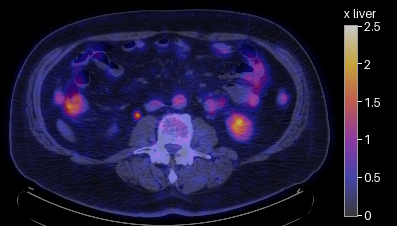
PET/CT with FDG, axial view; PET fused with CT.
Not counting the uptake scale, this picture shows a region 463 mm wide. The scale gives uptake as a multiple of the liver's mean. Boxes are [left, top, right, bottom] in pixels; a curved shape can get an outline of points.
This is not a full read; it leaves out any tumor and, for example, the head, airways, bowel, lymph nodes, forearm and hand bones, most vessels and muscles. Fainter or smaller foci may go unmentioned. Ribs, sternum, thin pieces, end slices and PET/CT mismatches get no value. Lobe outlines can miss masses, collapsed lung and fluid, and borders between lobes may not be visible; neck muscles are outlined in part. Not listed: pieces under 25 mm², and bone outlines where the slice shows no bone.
Abdomen.
Outlined structures:
- Left kidney: [226, 113, 252, 141]; mean uptake 1.6 times the liver's
- Right kidney: [108, 125, 115, 133]
- Liver: [57, 119, 74, 141]
- Aorta: [172, 95, 186, 108]; mean uptake 1.0 times the liver's
- Inferior vena cava: [146, 100, 162, 110]
- Left deep back muscles: [178, 158, 229, 191]; mean uptake 0.3 times the liver's
- Right deep back muscles: [118, 156, 166, 189]; mean uptake 0.3 times the liver's
- Left psoas: [194, 119, 215, 150]; mean uptake 0.4 times the liver's
- Right psoas: [131, 116, 155, 145]; mean uptake 0.3 times the liver's
- Vertebrae (parts of two levels): outline 174,114 188,117 190,124 188,146 194,151 208,155 209,158 194,155 189,164 178,152 182,146 171,142 162,146 166,152 161,153 153,161 147,152 134,153 140,148 155,145 161,121 166,116 and [158, 155, 168, 163] and [176, 156, 185, 164] and [169, 171, 175, 181]; mean uptake 0.6 times the liver's
Increased uptake in or close to the left kidney lies at [237, 120, 240, 123]; peak uptake 2.2 times the liver's mean.